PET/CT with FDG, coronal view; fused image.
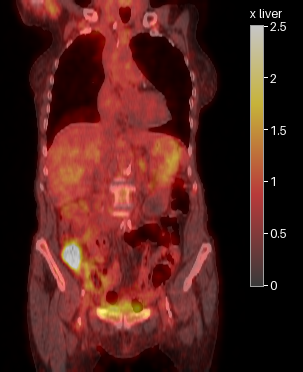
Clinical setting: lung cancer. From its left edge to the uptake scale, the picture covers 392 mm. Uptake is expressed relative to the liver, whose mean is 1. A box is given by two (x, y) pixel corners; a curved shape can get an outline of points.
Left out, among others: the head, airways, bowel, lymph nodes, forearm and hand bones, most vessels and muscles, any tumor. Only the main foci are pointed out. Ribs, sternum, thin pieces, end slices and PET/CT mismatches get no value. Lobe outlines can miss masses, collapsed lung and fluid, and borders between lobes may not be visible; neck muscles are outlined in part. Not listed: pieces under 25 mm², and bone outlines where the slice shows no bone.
The plane lies in the middle of the trunk.
The left adrenal gland is at (137, 156)-(142, 168). Urinary bladder at (112, 306)-(131, 312). The right kidney is at (72, 209)-(83, 215). Liver, (46, 122)-(115, 205) and (134, 131)-(153, 143), here 1.0 times the whole liver's mean. Left lower lobe at (150, 122)-(189, 146). Right lower lobe outline (76, 106) (96, 106) (98, 121) (70, 121) (69, 124) (64, 124) (63, 127) (55, 131) (52, 143) (47, 146) (48, 122) (53, 122) (54, 119) (63, 116) (64, 113) (69, 113) (70, 109) (75, 109): mean uptake 0.5 times the liver's. Right middle lobe, (49, 72)-(103, 121), mean uptake 0.2 times the liver's. Left upper lobe, (130, 34)-(191, 124), mean uptake 0.2 times the liver's. Right upper lobe, (56, 31)-(104, 74), mean uptake 0.3 times the liver's. Pancreas: (148, 159)-(156, 174). Spleen: (179, 147)-(186, 165). The stomach is at (143, 134)-(177, 202) and (131, 138)-(138, 143), mean uptake 1.2 times the liver's. Left thyroid lobe: (130, 0)-(135, 21). The right thyroid lobe is at (112, 6)-(120, 21). The myocardium is at outline (142, 91) (158, 91) (159, 94) (163, 94) (171, 113) (170, 121) (167, 124) (161, 124) (160, 127) (134, 127) (133, 124) (129, 124) (127, 121) (128, 116) (138, 125) (157, 125) (158, 122) (163, 122) (166, 118) (167, 113) (162, 100) (158, 96) (140, 96). The left atrium is at (126, 106)-(129, 112). The right atrium is at (97, 84)-(120, 118), mean uptake 0.9 times the liver's. Left ventricle (127, 94)-(166, 124): mean uptake 0.7 times the liver's. The aorta is at (113, 44)-(131, 96) and (116, 138)-(131, 171), mean uptake 0.8 times the liver's. Left external iliac or femoral artery: outline (161, 294) (165, 294) (167, 302) (169, 303) (169, 308) (172, 316) (171, 324). Left common iliac artery: (127, 228)-(130, 230). The right common iliac artery is at (118, 228)-(124, 237). Right external iliac or femoral artery at (81, 284)-(86, 296). The right femoral artery is at (77, 319)-(79, 324). Left external iliac or femoral vein: (159, 300)-(168, 324). The right external iliac or femoral vein is at (82, 294)-(88, 318). The inferior vena cava is at (94, 150)-(110, 180) and (100, 116)-(116, 137), mean uptake 0.8 times the liver's. The pulmonary artery is at (126, 66)-(142, 80), mean uptake 0.8 times the liver's. The right gluteus medius is at (36, 269)-(37, 274). The left gluteus minimus is at (200, 263)-(207, 274). The right gluteus minimus is at (40, 256)-(50, 290). Left iliopsoas (170, 256)-(195, 321): mean uptake 0.4 times the liver's. The right iliopsoas is at (59, 266)-(79, 321), mean uptake 0.6 times the liver's. Left ilium outline (203, 244) (210, 244) (210, 252) (203, 259) (199, 271) (191, 278) (191, 283) (187, 290) (184, 290) (184, 281) (191, 274) (197, 262) (200, 247): mean uptake 0.7 times the liver's. The left pubic bone is at (124, 309)-(149, 327), mean uptake 1.2 times the liver's. The right ilium is at outline (41, 238) (45, 241) (49, 255) (63, 278) (64, 290) (60, 290) (58, 287) (55, 275) (51, 271) (47, 259) (37, 249) (37, 241) (40, 241), mean uptake 0.9 times the liver's. Right pubic bone, (97, 309)-(122, 327), mean uptake 1.3 times the liver's. Left clavicle: (143, 13)-(156, 27). Right clavicle: (84, 9)-(96, 21). Right humerus at (31, 0)-(42, 5). The vertebrae (parts of three levels) are at (116, 178)-(123, 180) and (110, 188)-(134, 205) and (117, 213)-(121, 215). Right ribs: (80, 28)-(90, 33) and (67, 41)-(71, 46) and (55, 59)-(58, 68) and (50, 78)-(52, 83) and (48, 91)-(50, 99) and (47, 106)-(49, 112) and (44, 119)-(47, 130) and (43, 147)-(46, 155) and (44, 169)-(47, 174) and (40, 184)-(42, 190). Left ribs at (150, 31)-(161, 37) and (169, 41)-(173, 46) and (184, 59)-(187, 65) and (190, 72)-(194, 80) and (192, 91)-(195, 96) and (189, 100)-(192, 108) and (189, 119)-(192, 127) and (188, 144)-(191, 155) and (188, 166)-(190, 174) and (193, 181)-(196, 190).
There is also increased uptake at (63, 244)-(79, 268) (peak over 2.5 x liver, where the scale ends), outside the named organs.